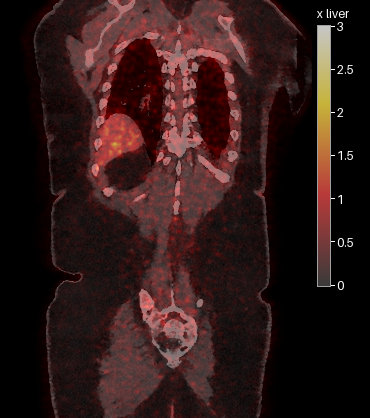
[18F]FDG PET/CT, coronal slice; fused image.
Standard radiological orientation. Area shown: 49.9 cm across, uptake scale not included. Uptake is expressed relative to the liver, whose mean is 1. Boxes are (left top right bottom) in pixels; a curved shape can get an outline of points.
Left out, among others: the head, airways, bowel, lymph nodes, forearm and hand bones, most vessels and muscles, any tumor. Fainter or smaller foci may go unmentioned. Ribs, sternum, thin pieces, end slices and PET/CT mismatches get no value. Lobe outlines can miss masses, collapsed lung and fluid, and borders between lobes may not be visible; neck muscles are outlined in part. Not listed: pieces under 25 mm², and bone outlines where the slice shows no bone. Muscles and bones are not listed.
The plane lies in the back part of the trunk.
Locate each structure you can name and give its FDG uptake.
Anatomy and uptake:
Liver: (99 113 142 164); mean uptake on this slice 1.0 times the whole liver's mean
Lower lobe of the left lung: (196 58 229 157); about 0.4 x liver
Lower lobe of the right lung: (107 48 162 160); about 0.4 x liver
Upper lobe of the right lung: (123 38 151 54)